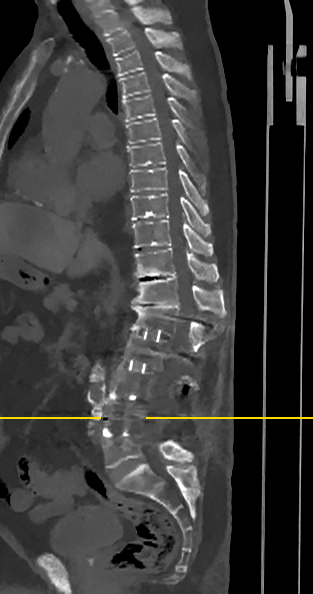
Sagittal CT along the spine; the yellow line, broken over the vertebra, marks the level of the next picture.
The line crosses the L4 vertebral body.
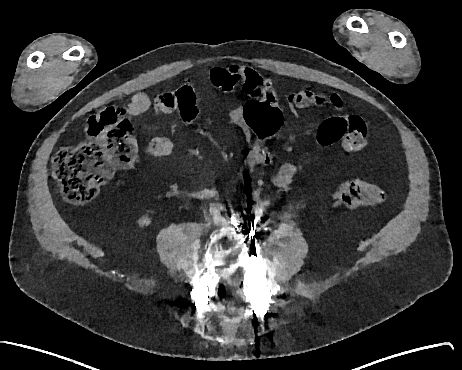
Transverse CT slice, soft-tissue window.
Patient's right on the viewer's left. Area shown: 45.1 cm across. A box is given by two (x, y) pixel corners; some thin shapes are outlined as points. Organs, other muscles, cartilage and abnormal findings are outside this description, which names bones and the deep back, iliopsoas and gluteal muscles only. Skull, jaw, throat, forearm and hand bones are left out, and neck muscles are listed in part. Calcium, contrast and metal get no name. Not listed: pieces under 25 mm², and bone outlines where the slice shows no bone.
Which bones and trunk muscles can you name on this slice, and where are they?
The L4 vertebra is at (205, 228)-(253, 293) and (209, 271)-(218, 283) and (255, 248)-(262, 264). The right ilium is at (110, 270)-(124, 278). Left deep back muscles: (250, 297)-(303, 333). Right deep back muscles: (171, 299)-(192, 322) and (199, 323)-(217, 330). Left psoas at (264, 225)-(304, 276). Right psoas at (158, 223)-(201, 271).